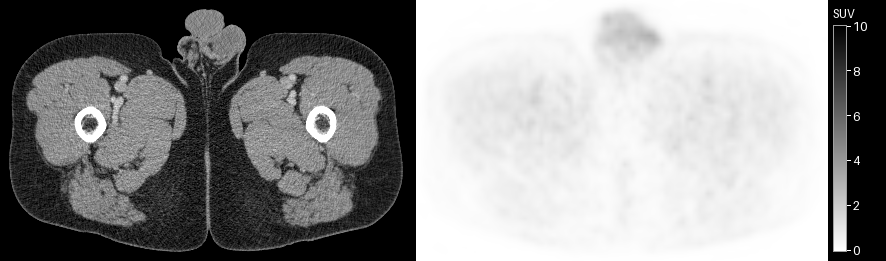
PET/CT with FDG, transverse slice; CT on the left, PET in inverted gray scale on the right.
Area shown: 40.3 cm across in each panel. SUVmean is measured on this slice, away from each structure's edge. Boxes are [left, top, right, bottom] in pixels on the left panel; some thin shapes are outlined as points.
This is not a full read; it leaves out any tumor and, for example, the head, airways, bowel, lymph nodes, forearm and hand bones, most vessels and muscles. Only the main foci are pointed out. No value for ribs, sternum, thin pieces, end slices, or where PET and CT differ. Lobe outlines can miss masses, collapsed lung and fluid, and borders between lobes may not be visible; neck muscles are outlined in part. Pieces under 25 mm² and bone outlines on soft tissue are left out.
Upper thighs.
Anatomy and uptake:
Left gluteus maximus: [289, 171, 348, 221]; mean SUV 0.6
Right gluteus maximus: [68, 171, 136, 221]; mean SUV 0.6
Left femur: [306, 105, 336, 142]; mean SUV 1.0
Right femur: [74, 106, 105, 142]; mean SUV 1.0